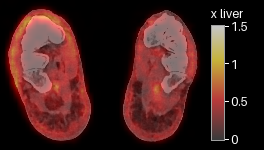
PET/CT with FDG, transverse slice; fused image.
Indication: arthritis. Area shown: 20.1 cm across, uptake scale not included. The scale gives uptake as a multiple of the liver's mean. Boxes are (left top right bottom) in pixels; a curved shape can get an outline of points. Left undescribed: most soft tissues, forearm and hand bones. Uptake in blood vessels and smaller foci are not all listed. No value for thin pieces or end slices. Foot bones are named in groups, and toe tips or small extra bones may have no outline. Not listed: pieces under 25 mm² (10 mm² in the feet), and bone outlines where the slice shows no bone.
Ankle or foot level.
[{"structure": "left tarsal bones", "location": "(144 13 188 92)", "uptake": "about 0.1 x liver"}, {"structure": "right tarsal bones", "location": "(21 15 65 92)", "uptake": "about 0.2 x liver"}]
There is a focus of increased uptake in the right ankle or foot, next to the right tarsal bones (up to 0.9 x liver), at (23 17 29 26). Blood vessels and other physiologic uptake can look like this, as can disease.